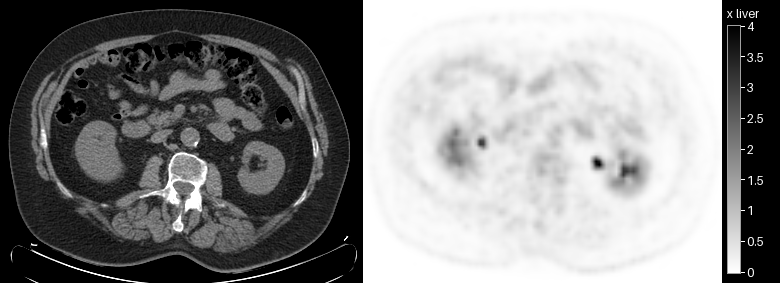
PET/CT with FDG, transverse slice; CT on the left, PET in inverted gray scale on the right.
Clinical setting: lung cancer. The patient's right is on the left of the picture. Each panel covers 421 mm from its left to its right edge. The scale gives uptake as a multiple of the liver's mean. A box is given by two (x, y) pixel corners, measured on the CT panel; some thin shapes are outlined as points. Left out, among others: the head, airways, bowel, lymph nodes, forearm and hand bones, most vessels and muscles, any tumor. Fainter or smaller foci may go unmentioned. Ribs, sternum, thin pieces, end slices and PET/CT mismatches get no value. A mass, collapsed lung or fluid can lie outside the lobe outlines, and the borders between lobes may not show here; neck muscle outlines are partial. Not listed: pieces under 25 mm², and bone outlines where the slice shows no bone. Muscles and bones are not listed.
Abdominal level.
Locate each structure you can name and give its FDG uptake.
| Structure | Location | Uptake |
|---|---|---|
| left kidney | (237, 141)-(285, 193) | mean uptake 1.4 times the liver's |
| right kidney | (74, 120)-(122, 181) | mean uptake 1.4 times the liver's |
| pancreas | (147, 111)-(178, 125) | mean uptake 0.7 times the liver's |
| aorta | (181, 126)-(199, 146) | mean uptake 0.8 times the liver's |
| inferior vena cava | (151, 130)-(168, 142) | - |
On PET there is increased uptake at (230, 158)-(239, 167) and (257, 164)-(274, 177), in or next to the left kidney (brightest of these: peak over 4 x liver, where the scale ends). Increased uptake in or close to the right kidney lies at (86, 139)-(93, 151), (90, 155)-(97, 162) and (115, 139)-(121, 146); brightest of these: peak uptake 3.1 times the liver's mean.